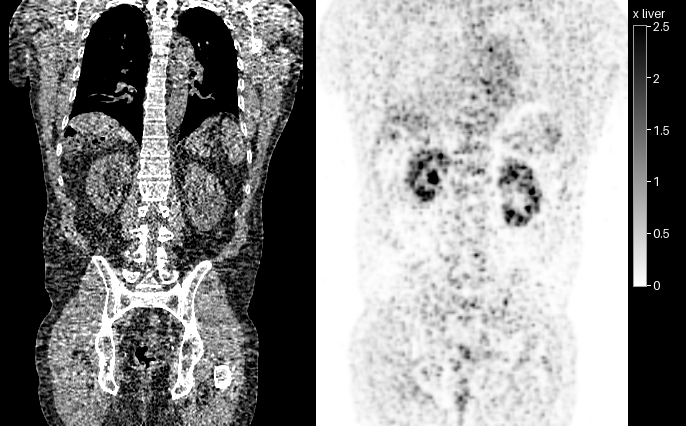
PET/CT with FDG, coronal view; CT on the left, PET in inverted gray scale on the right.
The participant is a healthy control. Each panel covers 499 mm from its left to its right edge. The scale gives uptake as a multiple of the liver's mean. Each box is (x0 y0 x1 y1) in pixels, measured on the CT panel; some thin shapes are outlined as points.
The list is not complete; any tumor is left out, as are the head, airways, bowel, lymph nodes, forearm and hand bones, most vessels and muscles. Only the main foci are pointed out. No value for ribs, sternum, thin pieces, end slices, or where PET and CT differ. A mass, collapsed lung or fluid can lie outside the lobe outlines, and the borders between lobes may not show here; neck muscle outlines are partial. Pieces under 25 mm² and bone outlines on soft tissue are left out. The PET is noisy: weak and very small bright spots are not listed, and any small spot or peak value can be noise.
The plane lies in the back part of the trunk.
| Structure | Location | Uptake |
|---|---|---|
| left kidney | (184 164 225 230) | mean uptake 1.3 times the liver's |
| right kidney | (85 154 130 214) | mean uptake 1.2 times the liver's |
| liver | (70 114 131 141) | mean uptake on this slice 0.7 times the whole liver's mean |
| left lower lobe | (178 73 237 142) | mean uptake 0.3 times the liver's |
| right lower lobe | (69 61 146 145) | mean uptake 0.4 times the liver's |
| left upper lobe | (179 9 237 93) | mean uptake 0.3 times the liver's |
| right upper lobe | (81 7 148 71) | mean uptake 0.3 times the liver's |
| spleen | (221 120 244 166) and (185 119 219 157) | mean uptake 0.5 times the liver's |
| aorta | (168 40 193 129) | mean uptake 0.9 times the liver's |
| pulmonary artery | (191 61 203 75) | - |
| left gluteus maximus | (191 394 234 425) and (229 321 241 365) | mean uptake 0.2 times the liver's |
| right gluteus maximus | (49 297 100 425) | mean uptake 0.3 times the liver's |
| left gluteus medius | (197 272 234 362) | mean uptake 0.2 times the liver's |
| right gluteus medius | (74 264 101 321) | mean uptake 0.2 times the liver's |
| left gluteus minimus | (204 331 210 342) | - |
| left psoas | (171 189 182 239) | mean uptake 0.1 times the liver's |
| right psoas | (122 183 135 227) | mean uptake 0.1 times the liver's |
| left ilium, acetabulum and ischium | (171 261 210 399) | mean uptake 0.3 times the liver's |
| right ilium and ischium | (92 256 118 394) | mean uptake 0.3 times the liver's |
| sacrum | (116 283 180 318) | mean uptake 0.5 times the liver's |
| left femur | (214 365 230 390) | mean uptake 0.2 times the liver's |
| left scapula | outline 251,0 260,0 249,12 252,22 252,36 260,40 260,47 254,53 251,41 251,23 240,6 | mean uptake 0.4 times the liver's |
| right scapula | outline 76,0 82,0 79,4 76,15 75,30 71,31 66,28 65,22 66,20 72,20 75,17 77,6 | - |
| vertebrae (parts of 17 levels) | (148 0 158 3) and (165 0 175 3) and (145 4 160 19) and (163 4 176 19) and (151 22 171 34) and (152 37 170 49) and (151 48 168 62) and (148 61 166 75) and (146 76 165 90) and (144 91 164 104) and (143 105 165 121) and (143 123 167 137) and (140 141 168 157) and (136 160 170 178) and (139 182 168 201) and (159 205 168 216) and (138 206 146 216) and (129 225 146 243) and (158 225 172 242) and (124 246 144 261) and (157 247 173 263) and (157 264 177 283) and (122 269 139 282) and (136 274 159 287) | mean uptake 0.7 times the liver's |
| right ribs | (106 0 142 6) and (89 13 97 21) and (82 29 88 39) and (77 47 82 58) and (73 66 79 78) and (69 88 75 100) and (62 116 67 128) and (56 143 60 154) and (58 176 62 185) | - |
| left ribs | (180 1 217 11) and (224 19 232 28) and (233 41 239 50) and (237 59 242 68) and (238 79 243 90) and (238 97 243 110) and (241 122 246 135) and (247 151 250 161) and (246 184 248 192) | - |
On PET there is increased uptake at (190 211 198 222), (193 167 201 178) and (213 187 218 194), in or next to the left kidney (brightest of these: peak above 2.5 times the liver's mean, the top of the scale). On PET there is increased uptake at (99 186 117 200), (102 161 107 169) and (111 170 121 183), in or next to the right kidney (highest among them: peak above 2.5 times the liver's mean, the top of the scale).